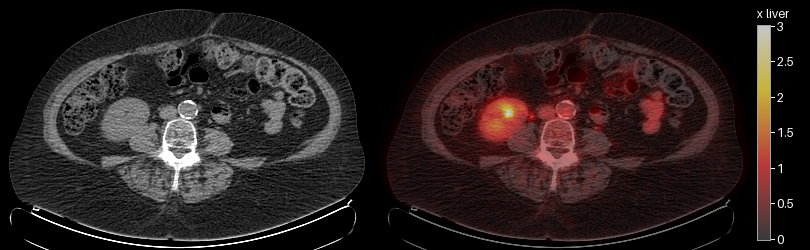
[18F]FDG PET/CT, transverse slice; left: CT; right: fused PET/CT.
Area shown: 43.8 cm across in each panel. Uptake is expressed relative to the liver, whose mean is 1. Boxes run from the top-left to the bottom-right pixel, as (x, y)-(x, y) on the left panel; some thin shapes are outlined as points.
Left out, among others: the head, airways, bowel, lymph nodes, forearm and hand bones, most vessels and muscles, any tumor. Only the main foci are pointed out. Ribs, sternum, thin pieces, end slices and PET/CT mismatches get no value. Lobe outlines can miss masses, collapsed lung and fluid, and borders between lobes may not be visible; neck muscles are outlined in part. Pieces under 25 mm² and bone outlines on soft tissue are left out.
Abdominal level.
[{"structure": "right kidney", "location": "(101, 97)-(149, 139)", "uptake": "mean uptake 1.3 times the liver's"}, {"structure": "aorta", "location": "(178, 101)-(197, 116)", "uptake": "mean uptake 0.9 times the liver's"}, {"structure": "inferior vena cava", "location": "(159, 106)-(176, 119)"}, {"structure": "left deep back muscles", "location": "(182, 165)-(231, 201)", "uptake": "mean uptake 0.3 times the liver's"}, {"structure": "right deep back muscles", "location": "(121, 162)-(171, 198)", "uptake": "mean uptake 0.3 times the liver's"}, {"structure": "left psoas", "location": "(205, 129)-(230, 154)", "uptake": "mean uptake 0.3 times the liver's"}, {"structure": "right psoas", "location": "(129, 123)-(157, 151)", "uptake": "mean uptake 0.4 times the liver's"}, {"structure": "vertebra", "location": "(152, 119)-(198, 189)", "uptake": "mean uptake 0.6 times the liver's"}]
Increased uptake in or close to the right kidney lies at (126, 107)-(134, 117); peak above 3 times the liver's mean, the top of the scale.